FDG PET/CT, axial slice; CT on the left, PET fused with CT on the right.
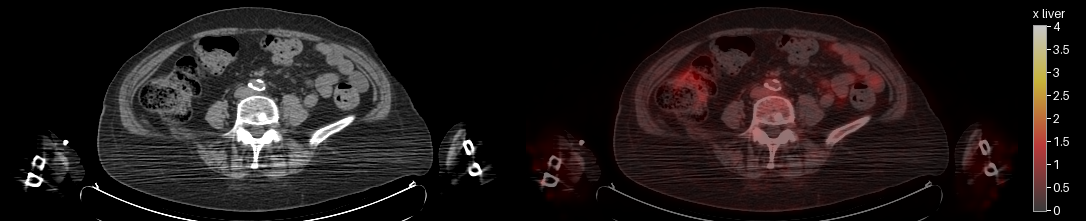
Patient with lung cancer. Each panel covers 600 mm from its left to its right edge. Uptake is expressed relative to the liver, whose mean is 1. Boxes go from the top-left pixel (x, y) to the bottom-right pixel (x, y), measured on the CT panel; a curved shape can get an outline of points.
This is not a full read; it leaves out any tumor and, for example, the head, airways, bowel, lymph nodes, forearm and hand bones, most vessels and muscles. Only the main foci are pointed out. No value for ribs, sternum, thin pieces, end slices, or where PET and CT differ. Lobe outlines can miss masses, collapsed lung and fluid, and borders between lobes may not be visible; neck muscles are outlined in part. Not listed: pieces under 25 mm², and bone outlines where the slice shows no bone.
Lower abdomen, at the iliac crests.
Outlined structures:
Left common iliac artery: (259, 82) to (264, 89)
Right common iliac artery: (249, 80) to (258, 89)
Left deep back muscles: (261, 143) to (309, 177); mean uptake 0.3 times the liver's
Right deep back muscles: (200, 142) to (250, 177); mean uptake 0.3 times the liver's
Left psoas: (282, 96) to (305, 124); mean uptake 0.3 times the liver's
Right psoas: (208, 101) to (228, 127); mean uptake 0.4 times the liver's
Left ilium: outline (351, 116) (352, 120) (341, 129) (315, 145) (310, 142) (318, 130)
Vertebrae (parts of two levels): (224, 96) to (277, 167) and (270, 130) to (280, 140); mean uptake 0.6 times the liver's